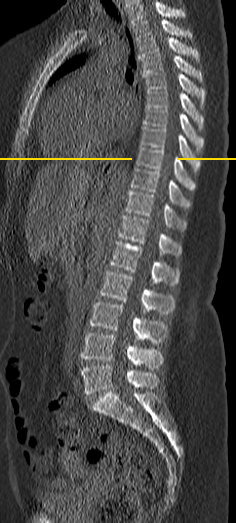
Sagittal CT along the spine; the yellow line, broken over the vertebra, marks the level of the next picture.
The line crosses the T9 vertebral body.
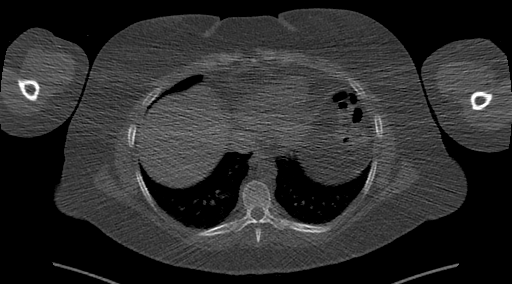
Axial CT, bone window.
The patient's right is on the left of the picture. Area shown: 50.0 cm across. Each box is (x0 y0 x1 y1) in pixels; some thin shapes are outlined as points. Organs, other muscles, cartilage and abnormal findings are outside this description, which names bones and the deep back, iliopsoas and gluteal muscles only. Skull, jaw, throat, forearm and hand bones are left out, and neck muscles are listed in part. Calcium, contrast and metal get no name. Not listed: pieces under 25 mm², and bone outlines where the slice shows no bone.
Part of T8 at (255 227 260 240). T9 vertebra: (235 181 283 231). Left 6th rib at (349 78 365 95). The left 7th rib is at (375 116 382 135). Left 8th rib: (365 163 376 194). The left 9th rib is at outline 272,208 278,216 289,221 328,228 323,231 308,232 285,226 274,214. Right 6th rib at (143 89 159 105). The right 7th rib is at (129 126 134 146). Right 8th rib: (137 173 156 209). Right 9th rib at (198 218 239 235). The left humerus is at (469 91 492 110). Right humerus: (17 78 40 101). Left deep back muscles: (261 226 300 245). Right deep back muscles at (215 227 254 245).